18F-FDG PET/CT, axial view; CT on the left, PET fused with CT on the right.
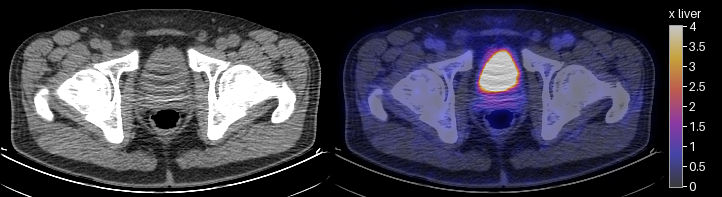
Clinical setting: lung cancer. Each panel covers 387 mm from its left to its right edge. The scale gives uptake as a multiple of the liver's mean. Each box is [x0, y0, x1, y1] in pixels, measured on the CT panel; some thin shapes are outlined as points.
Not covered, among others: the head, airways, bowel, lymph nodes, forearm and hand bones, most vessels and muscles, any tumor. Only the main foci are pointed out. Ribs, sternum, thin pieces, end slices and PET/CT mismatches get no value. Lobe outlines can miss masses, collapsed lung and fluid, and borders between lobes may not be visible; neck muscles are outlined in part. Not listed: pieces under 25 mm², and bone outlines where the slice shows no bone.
Pelvic level.
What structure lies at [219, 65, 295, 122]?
Left femur, mean uptake 0.3 times the liver's.
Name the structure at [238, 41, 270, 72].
Left iliopsoas, mean uptake 0.2 times the liver's.
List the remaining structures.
Right femoral vein: [100, 41, 111, 52]
Right femur: [56, 68, 110, 114] and [35, 89, 51, 120]; mean uptake 0.4 times the liver's
Left gluteus maximus: [180, 121, 299, 168]; mean uptake 0.2 times the liver's
Left femoral artery: [228, 34, 239, 46]
Right gluteus maximus: [30, 118, 153, 170]; mean uptake 0.3 times the liver's
Left femoral vein: [216, 38, 227, 49]
Right iliopsoas: [67, 43, 91, 62]; mean uptake 0.3 times the liver's
Left acetabulum, superior pubic ramus and ischium: outline 190,50 227,63 216,76 214,91 217,97 242,108 245,113 229,124 216,139 210,139 207,134 208,79 203,72 194,70 191,66; mean uptake 0.4 times the liver's
Right femoral artery: [90, 39, 99, 48]
Right gluteus medius: [22, 72, 36, 102]; mean uptake 0.4 times the liver's
Urinary bladder: [139, 47, 188, 92]; peak above 4 times the liver's mean, the top of the scale
Right acetabulum, superior pubic ramus and ischium: outline 133,52 137,52 137,66 126,71 118,82 122,138 116,143 108,140 103,131 85,117 106,106 114,94 109,76 101,73 95,66; mean uptake 0.6 times the liver's